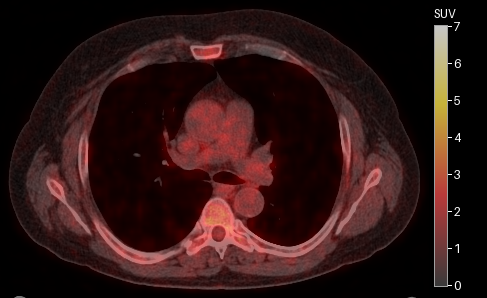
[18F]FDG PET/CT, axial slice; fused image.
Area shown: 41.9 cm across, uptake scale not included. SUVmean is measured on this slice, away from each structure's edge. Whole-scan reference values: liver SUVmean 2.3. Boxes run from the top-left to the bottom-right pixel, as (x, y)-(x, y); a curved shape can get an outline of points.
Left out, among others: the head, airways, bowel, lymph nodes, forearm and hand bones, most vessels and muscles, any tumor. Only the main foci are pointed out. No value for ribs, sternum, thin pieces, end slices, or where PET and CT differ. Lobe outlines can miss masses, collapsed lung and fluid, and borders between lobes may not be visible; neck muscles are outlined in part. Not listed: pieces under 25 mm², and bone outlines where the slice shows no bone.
The slice passes through the chest.
Outlined structures:
Lower lobe of the left lung: (247, 181)-(334, 245); mean SUV 0.5, well below the liver
Lower lobe of the right lung: (104, 181)-(210, 250); mean SUV 0.5, well below the liver
Upper lobe of the left lung: (215, 55)-(340, 196); mean SUV 0.4, well below the liver
Upper lobe of the right lung: (89, 63)-(216, 214); mean SUV 0.4, well below the liver
Aorta: (184, 101)-(223, 142) and (234, 187)-(263, 217); mean SUV 1.6, below the liver
Pulmonary artery: outline (234, 100) (246, 101) (253, 107) (245, 154) (270, 170) (273, 179) (268, 185) (241, 176) (228, 159) (191, 168) (178, 163) (180, 158) (199, 154) (220, 137) (227, 104); mean SUV 1.6, below the liver
Left paraspinal muscles: (226, 247)-(260, 266); mean SUV 0.9
Right paraspinal muscles: (181, 247)-(217, 270); mean SUV 1.1
Left scapula: outline (377, 168) (381, 173) (378, 182) (366, 190) (349, 219) (338, 230) (340, 222) (361, 195) (369, 174)
Right scapula: outline (48, 179) (54, 180) (62, 187) (66, 202) (87, 226) (90, 234) (68, 207) (50, 191) (47, 185)
Sternum: (190, 44)-(222, 58)
Vertebrae (parts of two levels): (186, 198)-(253, 254) and (215, 246)-(225, 257); mean SUV 2.6
Right ribs: (78, 135)-(88, 185) and outline (95, 223) (124, 246) (146, 254) (177, 251) (185, 239) (190, 237) (190, 241) (177, 253) (156, 262) (135, 262) (118, 253) (104, 239) and (192, 223)-(201, 234)
Left ribs: (340, 118)-(350, 168) and outline (335, 214) (336, 219) (327, 234) (310, 250) (296, 256) (257, 250) (235, 229) (238, 220) (268, 243) (293, 247) (313, 238)